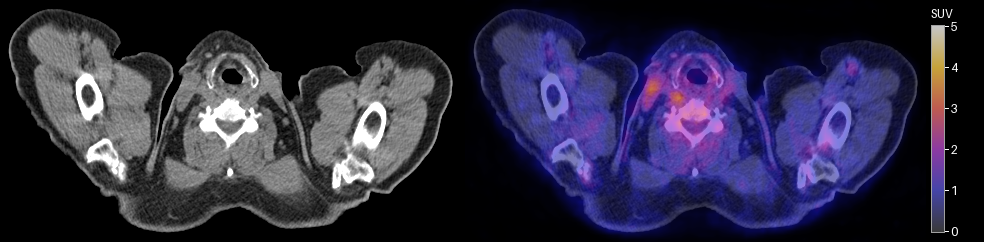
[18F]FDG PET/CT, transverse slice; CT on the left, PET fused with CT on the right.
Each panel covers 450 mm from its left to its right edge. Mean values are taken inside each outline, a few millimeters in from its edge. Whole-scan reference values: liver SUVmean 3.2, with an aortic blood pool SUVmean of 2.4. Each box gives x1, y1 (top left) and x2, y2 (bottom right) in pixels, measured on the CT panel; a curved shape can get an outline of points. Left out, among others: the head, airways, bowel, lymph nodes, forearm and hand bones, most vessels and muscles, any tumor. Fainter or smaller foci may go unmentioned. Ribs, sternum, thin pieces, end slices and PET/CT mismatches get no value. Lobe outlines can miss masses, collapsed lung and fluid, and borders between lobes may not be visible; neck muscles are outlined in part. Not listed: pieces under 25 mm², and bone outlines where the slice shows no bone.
Middle of the neck.
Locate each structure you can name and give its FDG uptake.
Left deep back muscles (part): x1=240 y1=148 x2=250 y2=162. The left clavicle is at x1=332 y1=163 x2=343 y2=187. The right clavicle is at x1=116 y1=160 x2=123 y2=178. Left humerus, x1=347 y1=101 x2=385 y2=153, SUVmean 1.1. Right humerus x1=76 y1=72 x2=102 y2=121: SUVmean 0.9. Left scapula x1=343 y1=153 x2=372 y2=182: SUVmean 0.7. Right scapula, x1=86 y1=139 x2=116 y2=172, SUVmean 0.9. Cervical vertebra outline 228,99 238,102 244,109 245,118 232,121 217,116 213,121 225,134 235,134 246,120 256,122 255,130 243,131 228,147 215,130 200,127 203,121 200,114 204,114 208,106 208,115 211,116 214,109 and x1=248 y1=108 x2=261 y2=118: SUVmean 2.3.